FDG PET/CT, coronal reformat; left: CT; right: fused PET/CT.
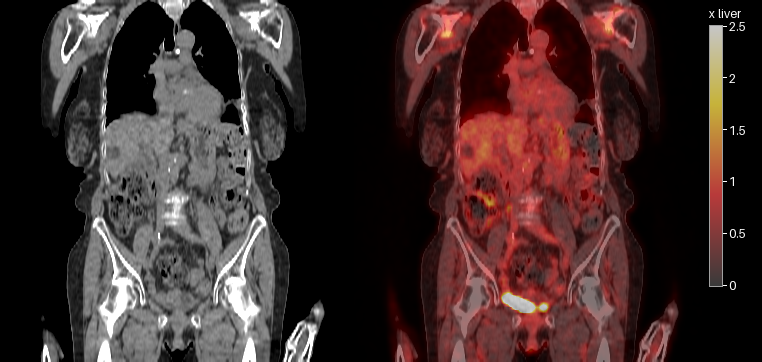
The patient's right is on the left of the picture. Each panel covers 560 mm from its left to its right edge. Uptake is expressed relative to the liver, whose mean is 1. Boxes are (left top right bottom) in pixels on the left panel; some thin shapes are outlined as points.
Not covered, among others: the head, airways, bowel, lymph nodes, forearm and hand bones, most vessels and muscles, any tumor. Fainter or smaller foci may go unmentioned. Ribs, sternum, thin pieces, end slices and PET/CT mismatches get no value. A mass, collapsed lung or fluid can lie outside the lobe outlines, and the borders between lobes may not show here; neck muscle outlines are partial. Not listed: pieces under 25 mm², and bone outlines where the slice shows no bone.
The plane lies in the middle of the trunk.
On this slice:
- Urinary bladder: (157 296 198 308); peak above 2.5 times the liver's mean, the top of the scale
- Liver: (106 115 173 177) and (215 125 225 127); here 1.0 times the whole liver's mean
- Left lower lobe: (222 106 238 124)
- Right lower lobe: (106 94 155 124); mean uptake 0.5 times the liver's
- Right middle lobe: (106 69 154 111); mean uptake 0.3 times the liver's
- Left upper lobe: (182 0 239 102); mean uptake 0.3 times the liver's
- Right upper lobe: (108 3 172 77); mean uptake 0.2 times the liver's
- Pancreas: (192 162 197 171)
- Stomach: (185 125 217 171); mean uptake 0.9 times the liver's
- Myocardium: outline 199,84 208,84 209,87 215,87 221,97 221,111 214,121 194,121 193,118 189,118 185,111 184,103 194,115 212,115 215,111 216,100 214,94 211,93 210,89 203,89
- Left atrium: (169 78 195 96)
- Right atrium: (152 84 179 111); mean uptake 0.7 times the liver's
- Left ventricle: (184 87 215 114); mean uptake 0.8 times the liver's
- Aorta: (168 156 186 183) and (176 31 194 46); mean uptake 0.8 times the liver's
- Left iliac artery: (185 234 202 242) and (210 256 212 261)
- Right iliac artery: (146 234 160 261)
- Left iliac vein: (170 225 192 236) and (207 262 214 270)
- Right common iliac vein: (157 215 162 233)
- Right iliac vein: (143 262 148 267)
- Inferior vena cava: (155 147 168 202) and (158 109 172 127); mean uptake 0.8 times the liver's
- Portal and splenic vein: (144 144 148 146)
- Pulmonary artery: (162 53 190 71); mean uptake 0.8 times the liver's
- Left gluteus medius: (253 231 272 295); mean uptake 0.3 times the liver's
- Right gluteus medius: (83 231 102 302); mean uptake 0.4 times the liver's
- Left gluteus minimus: (245 253 259 295)
- Right gluteus minimus: (97 243 112 295); mean uptake 0.4 times the liver's
- Left iliopsoas: outline 198,206 204,206 210,212 219,234 222,253 225,252 226,247 229,246 232,240 236,240 246,231 246,239 243,246 219,270 209,250 204,246 198,227 and (239 321 241 327); mean uptake 0.3 times the liver's
- Right iliopsoas: (113 225 151 270) and (114 321 119 330); mean uptake 0.4 times the liver's
- Left ilium and acetabulum: outline 256,215 261,215 265,224 264,227 260,228 255,239 252,240 251,246 246,253 243,268 243,286 234,283 233,286 220,289 217,293 217,302 213,302 214,287 218,275 225,265 237,255 241,247 244,246 253,224 253,218; mean uptake 0.2 times the liver's
- Left pubic bone: (190 315 200 327)
- Right ilium and acetabulum: outline 94,218 103,218 113,246 140,278 145,300 143,305 141,305 139,293 133,292 130,286 114,286 112,283 114,271 111,253 102,234 99,233 96,227 93,227; mean uptake 0.4 times the liver's
- Right inferior pubic (ischiopubic) ramus: (158 315 167 327)
- Left femur: (222 284 258 333) and (242 334 255 361); mean uptake 0.1 times the liver's
- Right femur: (97 284 135 361); mean uptake 0.2 times the liver's
- Left humerus: (253 9 282 49); mean uptake 0.4 times the liver's
- Right humerus: (62 12 90 61); mean uptake 0.4 times the liver's
- Left scapula: (239 9 257 30) and (262 0 274 8); mean uptake 0.8 times the liver's
- Right scapula: (87 12 107 36) and (75 0 93 11); mean uptake 0.8 times the liver's
- Vertebrae (parts of three levels): (168 0 181 2) and (165 3 181 18) and (168 197 180 217); mean uptake 0.9 times the liver's
- Right ribs: (160 0 164 8) and (103 69 107 80) and (103 87 105 99) and (102 106 105 114) and (102 122 104 133) and (102 144 104 158) and (104 172 107 180)
- Left ribs: (203 0 212 8) and (183 0 188 8) and (226 25 231 36) and (237 50 241 58) and (238 72 241 80) and (241 90 244 99) and (242 106 246 118) and (244 122 248 133) and (247 150 249 168)
On PET there is increased uptake at (148 293 181 311) and (185 303 193 311), in or next to the urinary bladder (highest among them: peak above 2.5 times the liver's mean, the top of the scale).